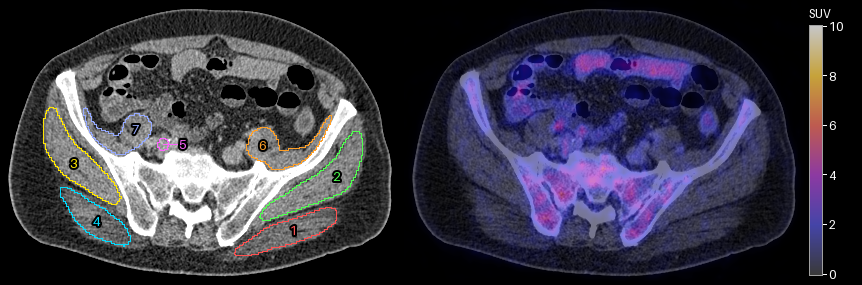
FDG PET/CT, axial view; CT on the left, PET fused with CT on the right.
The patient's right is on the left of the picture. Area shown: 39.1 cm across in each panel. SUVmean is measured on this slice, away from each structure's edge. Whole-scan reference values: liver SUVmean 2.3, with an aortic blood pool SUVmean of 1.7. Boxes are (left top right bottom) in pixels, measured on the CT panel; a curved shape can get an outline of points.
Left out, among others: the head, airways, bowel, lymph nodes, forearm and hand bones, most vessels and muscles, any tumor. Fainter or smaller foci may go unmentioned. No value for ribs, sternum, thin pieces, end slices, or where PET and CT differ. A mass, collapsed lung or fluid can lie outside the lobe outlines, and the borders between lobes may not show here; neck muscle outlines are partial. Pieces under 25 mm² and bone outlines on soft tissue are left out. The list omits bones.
Pelvic level.
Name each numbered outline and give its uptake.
1: left gluteus maximus, SUVmean about 0.5
2: left gluteus medius, SUVmean about 0.7
3: right gluteus medius, SUVmean about 0.6
4: right gluteus maximus, SUVmean about 0.6
5: right iliac vein
6: left iliopsoas, SUVmean about 0.9
7: right iliopsoas, SUVmean about 0.8
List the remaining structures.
Right iliac artery: (146 136 158 146)
Left iliac vein: (223 147 242 163); SUVmean about 1.9, below the liver
Left deep back muscles: (194 224 214 249); SUVmean about 0.6
Right deep back muscles: (157 218 182 244); SUVmean about 0.7
Left gluteus minimus: (300 151 333 178)
Right gluteus minimus: outline 60,96 64,101 68,117 90,149 86,149 78,143 66,127
Further areas of uptake in the abdomen or pelvis: (176 59 183 69) and (247 67 252 73); highest among them: peak SUV 4.6 in this picture.